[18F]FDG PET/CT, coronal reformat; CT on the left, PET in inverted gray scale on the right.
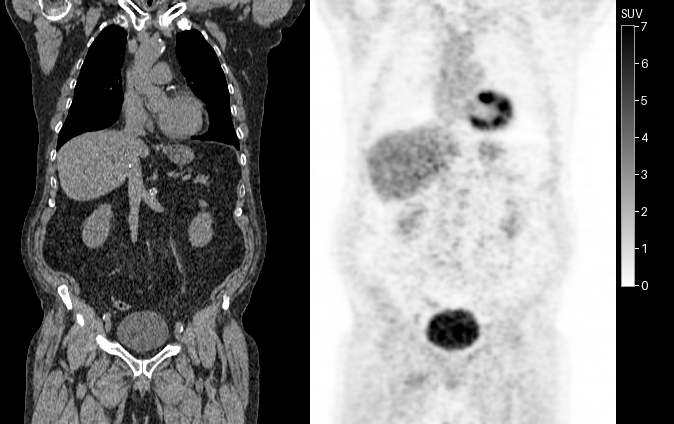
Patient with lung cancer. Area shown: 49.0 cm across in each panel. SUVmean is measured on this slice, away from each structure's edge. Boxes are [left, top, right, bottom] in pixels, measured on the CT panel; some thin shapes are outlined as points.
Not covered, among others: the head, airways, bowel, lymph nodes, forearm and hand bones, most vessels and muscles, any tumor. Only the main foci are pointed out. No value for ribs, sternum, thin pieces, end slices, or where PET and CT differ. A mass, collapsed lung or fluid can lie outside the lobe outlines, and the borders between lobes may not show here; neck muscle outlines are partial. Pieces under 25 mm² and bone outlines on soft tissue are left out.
The plane lies in the middle of the trunk.
| Structure | Location | Uptake |
|---|---|---|
| bladder | [117, 315, 167, 350] | peak above the display maximum of SUV 7 |
| left kidney | [188, 199, 212, 247] | mean SUV 1.8 |
| right kidney | [81, 203, 111, 247] | mean SUV 1.8 |
| liver | [57, 129, 148, 200] | mean SUV 3.0 |
| lower lobe of the left lung | [191, 99, 237, 147] | mean SUV 0.2 |
| lower lobe of the right lung | [57, 105, 120, 147] | mean SUV 0.3 |
| middle lobe of the right lung | [68, 69, 122, 113] | mean SUV 0.4 |
| upper lobe of the left lung | [175, 30, 228, 106] | mean SUV 0.4 |
| upper lobe of the right lung | [81, 26, 125, 70] | mean SUV 0.4 |
| pancreas | [194, 174, 208, 185] | mean SUV 1.6 |
| stomach with its contents | [162, 144, 193, 164] | mean SUV 2.3 |
| heart muscle | outline 175,90 190,92 202,105 203,125 193,136 188,138 169,138 159,128 160,124 163,128 173,133 184,133 193,128 196,123 194,105 186,98 171,98 | mean SUV 3.9 |
| left atrium | [159, 114, 161, 121] | - |
| right atrium | [122, 90, 150, 127] | mean SUV 1.5 |
| left ventricle | [158, 99, 195, 132] | mean SUV 4.2 |
| aorta | [134, 39, 162, 108] | mean SUV 2.0 |
| left external iliac or femoral artery | [175, 321, 182, 329] | - |
| right iliac artery | [103, 311, 110, 320] | - |
| left external iliac or femoral vein | [173, 326, 180, 340] | - |
| right iliac or femoral vein | [105, 319, 111, 331] | - |
| IVC | [128, 150, 141, 243] and [124, 122, 144, 142] | mean SUV 1.8 |
| portal or splenic vein | [182, 174, 190, 179] | - |
| pulmonary artery | [147, 62, 170, 83] | mean SUV 1.9 |
| left iliopsoas muscle | [185, 300, 218, 367] | mean SUV 1.4 |
| right iliopsoas muscle | [72, 298, 101, 342] and [67, 347, 85, 369] | mean SUV 1.3 |
| left pubis | outline 166,345 179,345 180,348 176,354 164,357 151,371 150,378 148,378 142,370 144,360 160,353 | mean SUV 1.7 |
| left iliac bone | [222, 295, 228, 309] | - |
| right pubis | outline 98,334 111,343 118,343 126,353 139,360 141,362 141,372 134,376 133,370 122,357 103,350 95,339 | mean SUV 1.8 |
| right iliac bone | [57, 283, 71, 309] and [76, 315, 82, 325] | mean SUV 1.6 |
| left clavicle | [159, 4, 185, 25] | mean SUV 0.9 |
| right clavicle | [118, 0, 147, 29] | mean SUV 1.4 |
| right humerus | [38, 0, 69, 20] | mean SUV 0.6 |
| right ribs | [114, 17, 125, 25] and [100, 23, 105, 29] and [87, 38, 92, 46] and [77, 60, 82, 68] and [70, 79, 75, 87] and [67, 98, 70, 108] and [55, 122, 61, 132] and [51, 150, 54, 158] and [51, 176, 55, 187] | - |
| left ribs | [178, 19, 190, 29] and [202, 32, 207, 38] and [213, 45, 219, 55] and [220, 64, 226, 72] and [228, 84, 232, 93] and [231, 105, 235, 115] and [236, 128, 242, 138] and [241, 154, 245, 164] and [239, 184, 243, 194] and [238, 208, 240, 215] | - |